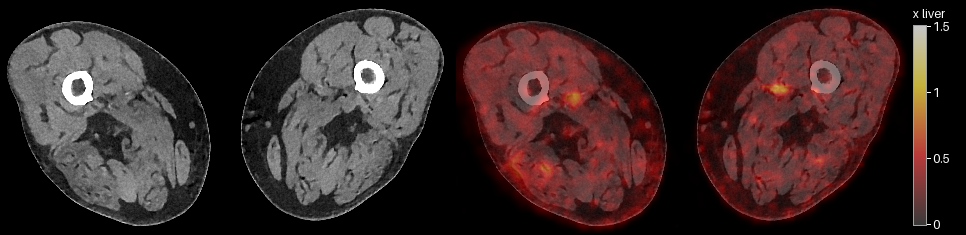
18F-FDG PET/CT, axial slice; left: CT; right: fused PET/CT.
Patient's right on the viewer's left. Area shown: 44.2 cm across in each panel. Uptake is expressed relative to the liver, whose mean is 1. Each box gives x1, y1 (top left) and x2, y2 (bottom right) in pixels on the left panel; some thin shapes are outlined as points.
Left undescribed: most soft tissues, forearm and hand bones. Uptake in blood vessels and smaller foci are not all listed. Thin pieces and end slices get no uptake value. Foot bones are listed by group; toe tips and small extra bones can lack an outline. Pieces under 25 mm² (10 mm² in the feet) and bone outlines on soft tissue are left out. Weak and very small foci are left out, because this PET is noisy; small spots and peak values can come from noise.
Thighs.
[{"structure": "left femur", "location": "x1=354 y1=59 x2=384 y2=92", "uptake": "mean uptake 0.2 times the liver's"}, {"structure": "right femur", "location": "x1=62 y1=70 x2=92 y2=104", "uptake": "mean uptake 0.2 times the liver's"}]